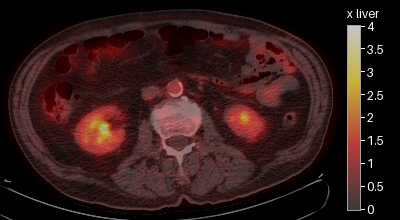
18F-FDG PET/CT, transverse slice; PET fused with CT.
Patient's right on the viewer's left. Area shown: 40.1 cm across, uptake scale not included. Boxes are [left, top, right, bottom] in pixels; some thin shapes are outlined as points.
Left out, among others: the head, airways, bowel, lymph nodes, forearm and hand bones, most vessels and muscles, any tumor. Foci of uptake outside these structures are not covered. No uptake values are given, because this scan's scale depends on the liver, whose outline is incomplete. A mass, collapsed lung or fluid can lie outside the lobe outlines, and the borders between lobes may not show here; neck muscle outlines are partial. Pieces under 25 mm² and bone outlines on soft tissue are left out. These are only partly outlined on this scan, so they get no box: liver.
The slice passes through the abdomen.
On this slice:
- Left kidney: [223, 104, 263, 138]
- Right kidney: [74, 105, 125, 153]
- Aorta: [167, 80, 182, 95]
- Inferior vena cava: [141, 86, 159, 99]
- Left deep back muscles: [185, 152, 248, 191]
- Right deep back muscles: [117, 159, 176, 194]
- Left psoas: [203, 117, 218, 141]
- Right psoas: [137, 123, 152, 151]
- Vertebra: [153, 103, 199, 171]